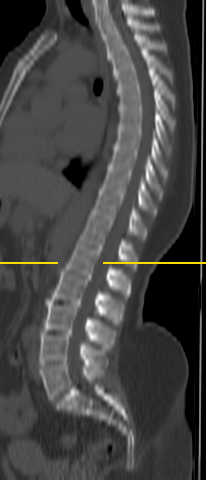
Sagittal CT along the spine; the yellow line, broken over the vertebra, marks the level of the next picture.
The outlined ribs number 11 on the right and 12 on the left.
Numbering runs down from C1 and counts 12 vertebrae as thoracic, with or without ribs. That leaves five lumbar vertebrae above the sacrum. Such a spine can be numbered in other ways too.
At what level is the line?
Level: L1.
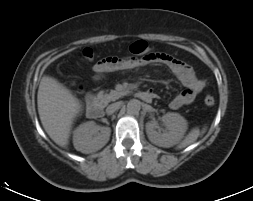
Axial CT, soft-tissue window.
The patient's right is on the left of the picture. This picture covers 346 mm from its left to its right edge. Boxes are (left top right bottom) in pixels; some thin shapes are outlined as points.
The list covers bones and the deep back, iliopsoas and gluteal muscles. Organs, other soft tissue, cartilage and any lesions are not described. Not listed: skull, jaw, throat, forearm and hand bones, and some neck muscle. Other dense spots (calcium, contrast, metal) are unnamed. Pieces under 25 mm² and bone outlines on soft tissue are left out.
[{"structure": "part of T12", "location": "(126 159 133 167)"}, {"structure": "L1 vertebra", "location": "(114 117 141 156)"}, {"structure": "left 9th rib", "location": "(215 70 221 82)"}, {"structure": "left 10th rib", "location": "(215 110 219 124)"}, {"structure": "left 11th rib", "location": "(185 143 197 151)"}, {"structure": "right 10th rib", "location": "(36 119 44 137)"}, {"structure": "right 11th rib", "location": "(69 154 83 161)"}, {"structure": "left deep back muscles", "location": "(134 151 172 174)"}, {"structure": "right deep back muscles", "location": "(85 155 124 177)"}]